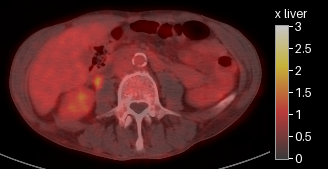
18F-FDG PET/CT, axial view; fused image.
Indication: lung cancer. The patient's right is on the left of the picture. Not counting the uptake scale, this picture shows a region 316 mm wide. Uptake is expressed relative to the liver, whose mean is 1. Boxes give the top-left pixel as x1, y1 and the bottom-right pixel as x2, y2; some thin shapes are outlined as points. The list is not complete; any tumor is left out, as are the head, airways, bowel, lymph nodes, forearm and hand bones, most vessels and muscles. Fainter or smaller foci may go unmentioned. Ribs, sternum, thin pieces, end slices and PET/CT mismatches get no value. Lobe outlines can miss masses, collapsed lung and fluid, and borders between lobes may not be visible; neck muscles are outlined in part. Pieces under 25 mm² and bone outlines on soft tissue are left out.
Lower abdomen, at the iliac crests.
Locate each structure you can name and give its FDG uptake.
| Structure | Location | Uptake |
|---|---|---|
| gallbladder | x1=79 y1=47 x2=92 y2=66 | - |
| right kidney | x1=61 y1=88 x2=92 y2=117 | mean uptake 1.2 times the liver's |
| liver | x1=29 y1=18 x2=117 y2=113 | here 0.9 times the whole liver's mean |
| aorta | x1=132 y1=53 x2=145 y2=64 | - |
| inferior vena cava | x1=115 y1=59 x2=131 y2=71 | - |
| left deep back muscles | x1=145 y1=119 x2=193 y2=155 | mean uptake 0.3 times the liver's |
| right deep back muscles | x1=81 y1=125 x2=134 y2=156 | mean uptake 0.4 times the liver's |
| left psoas | x1=159 y1=73 x2=180 y2=108 | mean uptake 0.3 times the liver's |
| right psoas | x1=96 y1=79 x2=113 y2=112 | mean uptake 0.5 times the liver's |
| left ilium | x1=216 y1=95 x2=233 y2=108 | - |
| vertebrae (parts of two levels) | outline 134,73 148,74 155,84 159,103 165,109 178,114 166,113 159,118 144,115 140,121 141,144 137,144 139,135 133,114 126,115 123,125 119,124 119,119 114,114 103,115 118,105 119,85 126,76 and x1=125 y1=117 x2=130 y2=125 | mean uptake 0.8 times the liver's |